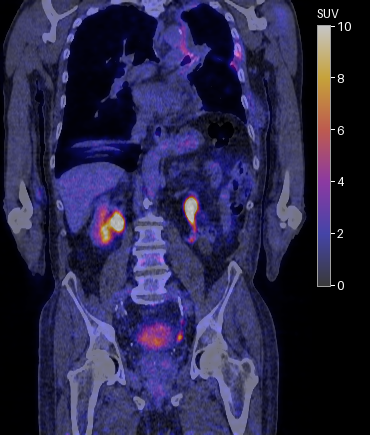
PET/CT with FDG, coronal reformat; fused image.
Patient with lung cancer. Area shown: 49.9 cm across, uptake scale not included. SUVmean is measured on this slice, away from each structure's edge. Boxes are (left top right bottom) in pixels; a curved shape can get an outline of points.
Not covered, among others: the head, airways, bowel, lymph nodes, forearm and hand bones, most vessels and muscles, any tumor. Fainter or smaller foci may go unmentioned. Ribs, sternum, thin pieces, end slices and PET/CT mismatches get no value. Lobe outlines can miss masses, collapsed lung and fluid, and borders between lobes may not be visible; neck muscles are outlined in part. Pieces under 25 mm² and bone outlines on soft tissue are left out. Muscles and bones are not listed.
The plane lies in the middle of the trunk.
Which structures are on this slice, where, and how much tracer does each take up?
[{"structure": "left adrenal gland", "location": "(168 167 179 177)"}, {"structure": "right adrenal gland", "location": "(120 172 128 181)"}, {"structure": "urinary bladder", "location": "(138 322 174 350)", "uptake": "peak SUV 6.6 in this picture"}, {"structure": "right kidney", "location": "(87 195 111 245)", "uptake": "SUVmean about 3.7, above the liver"}, {"structure": "liver", "location": "(58 161 123 231)", "uptake": "SUVmean about 2.0"}, {"structure": "left lower lobe", "location": "(199 69 245 121)", "uptake": "SUVmean about 0.4, well below the liver"}, {"structure": "right lower lobe", "location": "(56 75 134 175) and (126 148 138 170) and (118 163 122 166)", "uptake": "SUVmean about 0.3, well below the liver"}, {"structure": "left upper lobe", "location": "(181 6 232 93)", "uptake": "SUVmean about 0.5, well below the liver"}, {"structure": "right upper lobe", "location": "(68 6 155 78)", "uptake": "SUVmean about 0.5, well below the liver"}, {"structure": "pancreas", "location": "(182 161 196 170)"}, {"structure": "stomach", "location": "(168 127 204 155)", "uptake": "SUVmean about 2.1, similar to the liver"}, {"structure": "myocardium", "location": "(182 103 189 111)"}, {"structure": "left atrium", "location": "(134 82 180 113)", "uptake": "SUVmean about 1.5, below the liver"}, {"structure": "right atrium", "location": "(138 114 146 121)"}, {"structure": "aorta", "location": "(142 144 163 194) and (164 26 182 46)", "uptake": "SUVmean about 1.9, similar to the liver"}, {"structure": "right iliac artery", "location": "(115 304 118 310)"}, {"structure": "left iliac vein", "location": "outline 167,283 175,283 183,297 189,300 191,304 191,314 189,316 185,312 179,297 177,299 169,297", "uptake": "SUVmean about 1.8, similar to the liver"}, {"structure": "right iliac vein", "location": "(118 281 131 297)"}, {"structure": "inferior vena cava", "location": "(129 114 150 141)"}, {"structure": "portal and splenic vein", "location": "(178 163 183 168)"}, {"structure": "pulmonary artery", "location": "(118 66 153 83) and (165 51 181 65)", "uptake": "SUVmean about 1.7, similar to the liver"}]
On PET there is increased uptake at (138 326 166 346) and (176 332 182 340), in or next to the urinary bladder (brightest of these: peak SUV 7.7 in this picture). On PET there is increased uptake at (96 208 124 243), in or next to the right kidney (peak over SUV 10, where the scale ends).
A focus of increased uptake lies in the chest, left of the midline, next to a left rib, at (234 52 241 61); peak SUV 4.7 in this picture. There is a focus of increased uptake in the chest, left of the midline (peak SUV 4.5 in this picture), at (180 39 196 59). A focus of increased uptake lies in the left lung field, in or next to the left upper lobe, at (230 60 237 70); peak SUV 4.2 in this picture. Focal uptake in the chest, left of the midline, next to the aorta, at (181 26 184 31): peak SUV 3.5 in this picture. A focus of increased uptake lies in the chest, left of the midline, at (187 62 191 65); peak SUV 3.0 in this picture.
There is also increased uptake at (189 238 193 241) (peak SUV 5.8 in this picture), outside the named organs. Uptake is also increased at (183 195 198 231) (peak over SUV 10, where the scale ends).